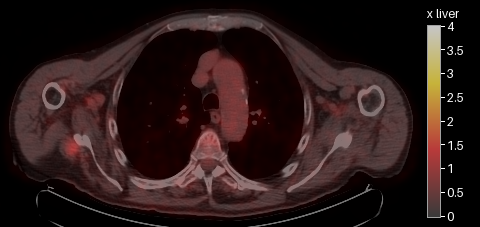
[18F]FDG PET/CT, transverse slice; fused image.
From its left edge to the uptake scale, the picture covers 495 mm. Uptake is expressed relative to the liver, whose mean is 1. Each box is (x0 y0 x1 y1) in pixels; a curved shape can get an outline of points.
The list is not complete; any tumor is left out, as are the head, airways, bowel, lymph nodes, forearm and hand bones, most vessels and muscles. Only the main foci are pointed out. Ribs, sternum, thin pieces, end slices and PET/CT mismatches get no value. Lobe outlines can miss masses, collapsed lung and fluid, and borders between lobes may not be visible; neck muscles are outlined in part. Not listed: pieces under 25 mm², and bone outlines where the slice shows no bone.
The slice passes through the chest.
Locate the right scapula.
Outline 75,133 85,133 87,135 96,162 109,176 117,181 121,189 102,173 96,164 90,149 86,145 79,144 75,140.
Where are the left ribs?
At (304 100 310 123) and (298 135 308 153) and outline 222,157 238,174 247,180 259,183 259,186 264,189 258,190 238,184 222,165 and (282 164 296 177).
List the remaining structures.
Sternum: (203 16 227 30)
Right upper lobe: (118 29 215 177); mean uptake 0.2 times the liver's
Aorta: (213 59 248 140); mean uptake 0.7 times the liver's
Right deep back muscles: (176 181 203 196); mean uptake 0.4 times the liver's
Left upper lobe: (223 28 303 148); mean uptake 0.2 times the liver's
Vertebrae (parts of two levels): (194 131 222 160) and (179 166 202 187) and (213 166 221 173) and (199 170 223 192) and (224 178 236 187); mean uptake 0.7 times the liver's
Left deep back muscles: (213 180 236 195)
Right lower lobe: (166 149 190 176)
Right humerus: (43 82 64 109); mean uptake 0.2 times the liver's
Left lower lobe: (230 134 293 177); mean uptake 0.2 times the liver's
Left humerus: (357 85 384 115); mean uptake 0.2 times the liver's
Right ribs: (113 79 122 103) and (109 120 116 138) and (115 150 126 165) and outline 192,155 196,160 195,165 175,184 144,188 132,180 164,180 173,177 189,164
Left scapula: outline 347,129 351,133 350,142 346,146 334,149 312,176 289,190 290,186 317,168 332,148 337,135